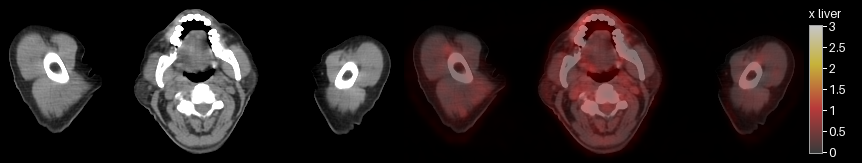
18F-FDG PET/CT, transverse slice; CT on the left, PET fused with CT on the right.
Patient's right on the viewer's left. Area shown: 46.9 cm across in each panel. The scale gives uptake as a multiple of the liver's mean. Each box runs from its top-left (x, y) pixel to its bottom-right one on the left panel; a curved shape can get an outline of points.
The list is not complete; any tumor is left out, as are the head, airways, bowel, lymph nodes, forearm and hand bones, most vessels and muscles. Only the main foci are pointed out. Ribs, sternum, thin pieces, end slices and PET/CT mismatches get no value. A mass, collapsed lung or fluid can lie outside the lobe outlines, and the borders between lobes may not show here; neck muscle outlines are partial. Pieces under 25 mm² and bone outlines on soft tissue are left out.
Level of the upper cervical spine.
[{"structure": "left humerus", "location": "(335, 62) to (357, 89)", "uptake": "mean uptake 0.4 times the liver's"}, {"structure": "right humerus", "location": "(44, 53) to (68, 82)", "uptake": "mean uptake 0.3 times the liver's"}, {"structure": "cervical vertebrae (parts of two levels)", "location": "(194, 84) to (208, 101) and (175, 93) to (181, 98) and (205, 93) to (214, 102) and outline (193, 95) (199, 102) (192, 102) (192, 108) (201, 116) (204, 116) (213, 104) (218, 101) (222, 103) (222, 107) (215, 108) (205, 116) (199, 116) (193, 111) (189, 114) (181, 112) (177, 107) (182, 101) (191, 103)"}]